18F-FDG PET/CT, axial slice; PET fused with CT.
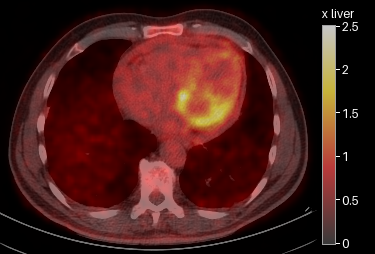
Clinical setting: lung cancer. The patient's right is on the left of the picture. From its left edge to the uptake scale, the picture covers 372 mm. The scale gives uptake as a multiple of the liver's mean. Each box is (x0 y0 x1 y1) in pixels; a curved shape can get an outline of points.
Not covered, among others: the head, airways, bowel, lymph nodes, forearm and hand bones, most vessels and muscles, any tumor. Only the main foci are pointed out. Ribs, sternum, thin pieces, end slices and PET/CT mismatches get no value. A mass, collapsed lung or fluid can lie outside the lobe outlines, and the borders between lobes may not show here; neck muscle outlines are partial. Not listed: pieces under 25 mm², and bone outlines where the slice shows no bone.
Thoracic level.
Left lower lobe, (180 118 272 206), mean uptake 0.4 times the liver's. Right lower lobe, (45 109 155 206), mean uptake 0.4 times the liver's. Right middle lobe, (48 40 130 117), mean uptake 0.3 times the liver's. Left upper lobe, (241 53 272 120), mean uptake 0.3 times the liver's. Myocardium outline 213,49 228,49 237,55 242,67 242,82 229,122 218,131 202,132 193,126 215,119 231,97 236,77 233,60 225,54 208,58 201,64 191,86 174,108 170,105 169,98 191,64: mean uptake 1.2 times the liver's. Left atrium: (158 112 188 131). Right atrium (112 70 166 122): mean uptake 0.7 times the liver's. Left ventricle (174 55 235 125): mean uptake 1.1 times the liver's. The right ventricle is at (137 44 211 99), mean uptake 0.7 times the liver's. Aorta (159 140 186 167): mean uptake 0.7 times the liver's. Left deep back muscles (160 213 205 232): mean uptake 0.3 times the liver's. Right deep back muscles (108 214 150 230): mean uptake 0.3 times the liver's. The sternum is at (143 24 182 37). The vertebrae (parts of two levels) are at (131 162 183 218) and (153 213 158 221), mean uptake 0.7 times the liver's. Right ribs: (67 45 80 58) and (43 76 53 97) and (37 116 43 132) and (39 146 45 163) and (50 184 69 207) and (93 210 119 217). Left ribs at (243 44 252 53) and (267 70 276 96) and (274 116 278 135) and (269 147 275 163) and (246 179 265 204) and (196 211 223 218).